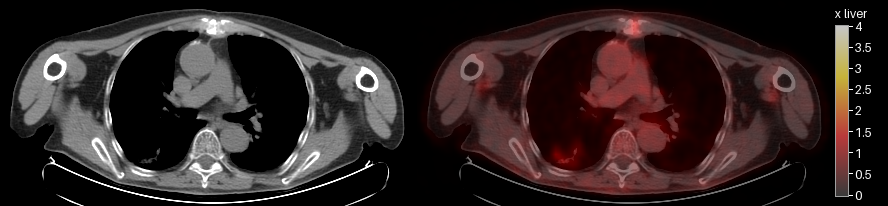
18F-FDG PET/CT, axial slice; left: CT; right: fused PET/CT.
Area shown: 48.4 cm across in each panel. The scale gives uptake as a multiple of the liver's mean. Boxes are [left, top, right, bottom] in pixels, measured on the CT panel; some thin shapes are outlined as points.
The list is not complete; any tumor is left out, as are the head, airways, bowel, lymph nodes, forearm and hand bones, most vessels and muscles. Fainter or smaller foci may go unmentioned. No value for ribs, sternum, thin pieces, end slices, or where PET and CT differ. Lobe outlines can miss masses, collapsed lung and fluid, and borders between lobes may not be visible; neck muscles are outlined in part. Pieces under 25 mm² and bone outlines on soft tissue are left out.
The slice passes through the chest.
Structures:
- Lower lobe of the left lung: [231, 126, 296, 171]; about 0.3 x liver
- Lower lobe of the right lung: [136, 117, 204, 169]; about 0.4 x liver
- Upper lobe of the left lung: [228, 35, 308, 137]; about 0.2 x liver
- Upper lobe of the right lung: [110, 32, 196, 163]; about 0.2 x liver
- Aorta: [181, 43, 214, 75] and [220, 124, 247, 152]; about 0.8 x liver
- Pulmonary artery: [177, 63, 233, 106]; about 0.8 x liver
- Left paraspinal muscles: [210, 174, 241, 187]; about 0.5 x liver
- Right paraspinal muscles: [173, 172, 200, 185]
- Left humerus: [355, 67, 377, 91]; about 0.2 x liver
- Right humerus: [44, 54, 66, 79]; about 0.3 x liver
- Left scapula: outline 314,150 319,151 318,156 309,165 298,171 291,179 284,183 282,180 291,175
- Right scapula: outline 95,136 101,139 114,167 123,173 121,177 102,159 93,146 92,139
- Sternum: [199, 18, 229, 35]
- Vertebrae (parts of three levels): [192, 130, 221, 159] and [213, 163, 218, 166] and [189, 164, 221, 178] and [202, 179, 206, 186]; about 0.8 x liver
- Right ribs: [122, 41, 138, 58] and [106, 75, 114, 93] and [105, 111, 110, 128] and [113, 141, 122, 157] and [132, 167, 153, 175]
- Left ribs: [293, 55, 303, 70] and [306, 82, 312, 94] and [307, 111, 313, 124] and [298, 133, 306, 145] and [279, 154, 296, 174]